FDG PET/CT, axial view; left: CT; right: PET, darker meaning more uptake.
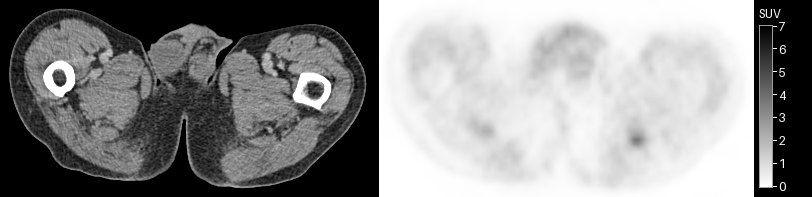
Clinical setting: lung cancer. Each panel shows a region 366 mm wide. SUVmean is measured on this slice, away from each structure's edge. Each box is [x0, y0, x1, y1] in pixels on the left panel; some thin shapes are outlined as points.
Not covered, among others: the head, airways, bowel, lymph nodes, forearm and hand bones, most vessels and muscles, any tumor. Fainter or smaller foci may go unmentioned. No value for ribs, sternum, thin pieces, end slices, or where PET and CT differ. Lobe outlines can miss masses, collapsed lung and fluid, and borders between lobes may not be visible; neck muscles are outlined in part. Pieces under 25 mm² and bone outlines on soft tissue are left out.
Upper thighs.
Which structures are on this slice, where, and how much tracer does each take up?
Left gluteus maximus, [225, 118, 321, 177], SUVmean 0.8. Right gluteus maximus, outline 56,112 67,114 89,137 127,147 135,154 135,162 125,168 114,168 83,156 52,128 49,118, SUVmean 0.8. Left femur [292, 72, 330, 109]: SUVmean 0.6. The right femur is at [43, 61, 74, 96], SUVmean 0.6.